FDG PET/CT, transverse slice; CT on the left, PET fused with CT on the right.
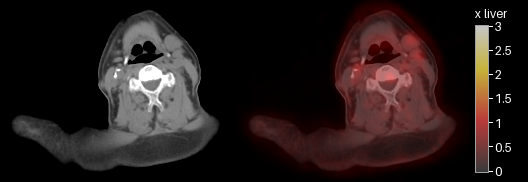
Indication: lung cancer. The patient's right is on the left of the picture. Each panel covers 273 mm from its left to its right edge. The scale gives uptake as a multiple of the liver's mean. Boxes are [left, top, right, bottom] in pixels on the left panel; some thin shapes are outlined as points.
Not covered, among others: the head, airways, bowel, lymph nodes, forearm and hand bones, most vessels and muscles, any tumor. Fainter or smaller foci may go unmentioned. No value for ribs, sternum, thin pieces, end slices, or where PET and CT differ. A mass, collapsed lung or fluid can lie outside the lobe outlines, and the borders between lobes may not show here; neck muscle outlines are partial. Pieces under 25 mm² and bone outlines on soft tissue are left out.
The slice passes through the middle of the neck.
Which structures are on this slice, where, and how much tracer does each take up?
Cervical vertebrae (parts of two levels): [140, 65, 158, 79] and outline 159,71 163,76 171,73 174,78 171,86 164,86 157,94 161,107 156,104 155,99 141,90 131,90 129,83 131,79 138,80 140,73 146,79 140,81 141,85 148,91 154,91 162,80 160,77 156,78.